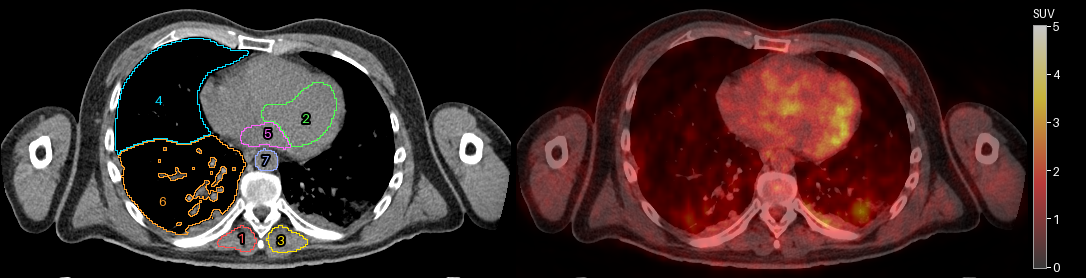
[18F]FDG PET/CT, transverse slice; left: CT; right: fused PET/CT.
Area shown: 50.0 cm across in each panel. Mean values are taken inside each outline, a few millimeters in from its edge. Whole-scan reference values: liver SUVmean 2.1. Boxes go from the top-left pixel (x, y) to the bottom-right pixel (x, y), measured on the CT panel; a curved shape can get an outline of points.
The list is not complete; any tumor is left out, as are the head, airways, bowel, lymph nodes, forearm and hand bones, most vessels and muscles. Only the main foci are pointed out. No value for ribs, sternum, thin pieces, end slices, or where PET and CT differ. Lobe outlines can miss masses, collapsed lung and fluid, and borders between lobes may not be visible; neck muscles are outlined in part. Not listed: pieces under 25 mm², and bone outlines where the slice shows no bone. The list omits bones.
The slice passes through the chest.
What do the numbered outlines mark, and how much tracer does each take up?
1: right deep back muscles, SUVmean about 0.8
2: left ventricle, SUVmean about 2.1, similar to the liver
3: left deep back muscles, SUVmean about 0.9
4: right middle lobe, SUVmean about 0.6, well below the liver
5: left atrium, SUVmean about 1.8, similar to the liver
6: right lower lobe, SUVmean about 0.9, below the liver
7: aorta, SUVmean about 1.6, below the liver
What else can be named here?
Left lower lobe: (280, 147) to (393, 226) and (353, 211) to (360, 219); SUVmean about 1.1, below the liver
Left upper lobe: (301, 51) to (393, 161); SUVmean about 0.5, well below the liver
Myocardium: outline (311, 75) (328, 75) (339, 82) (345, 95) (344, 118) (327, 146) (314, 154) (297, 155) (289, 148) (317, 141) (331, 126) (337, 110) (334, 90) (323, 81) (312, 81) (285, 103) (266, 101) (292, 82); SUVmean about 2.0, similar to the liver
Right atrium: (200, 76) to (250, 137); SUVmean about 1.4, below the liver
Right ventricle: (234, 56) to (311, 103); SUVmean about 1.6, below the liver